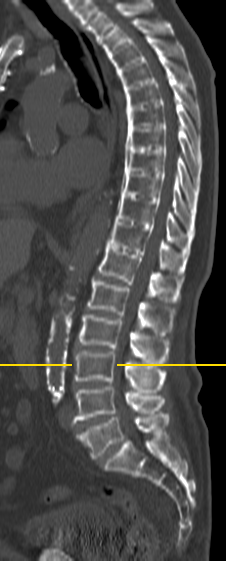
Sagittal CT along the spine; the yellow line, broken over the vertebra, marks the level of the next picture.
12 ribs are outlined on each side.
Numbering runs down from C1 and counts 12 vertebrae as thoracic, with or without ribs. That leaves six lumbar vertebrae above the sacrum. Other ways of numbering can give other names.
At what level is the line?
The line crosses the L4 vertebral body.
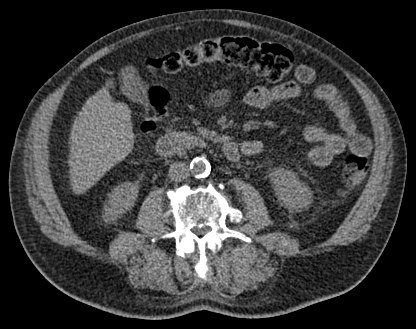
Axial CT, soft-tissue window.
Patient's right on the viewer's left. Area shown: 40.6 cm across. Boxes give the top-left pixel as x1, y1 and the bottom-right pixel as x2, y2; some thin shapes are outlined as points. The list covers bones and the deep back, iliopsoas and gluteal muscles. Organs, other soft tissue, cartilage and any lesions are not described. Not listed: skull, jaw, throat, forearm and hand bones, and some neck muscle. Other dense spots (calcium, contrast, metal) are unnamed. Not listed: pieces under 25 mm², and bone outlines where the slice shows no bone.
Structures:
- Part of L3: x1=185 y1=241 x2=192 y2=252 and x1=208 y1=241 x2=213 y2=248
- L4 vertebra: outline 182,187 190,190 212,187 226,201 226,228 246,236 249,242 228,235 219,241 219,245 207,238 203,244 203,271 200,270 202,259 195,238 188,240 183,252 177,254 176,239 162,236 176,231 170,193 176,196
- Left deep back muscles: x1=210 y1=242 x2=271 y2=294
- Right deep back muscles: x1=130 y1=247 x2=194 y2=294
- Left psoas: x1=235 y1=182 x2=268 y2=232
- Right psoas: x1=136 y1=188 x2=168 y2=235